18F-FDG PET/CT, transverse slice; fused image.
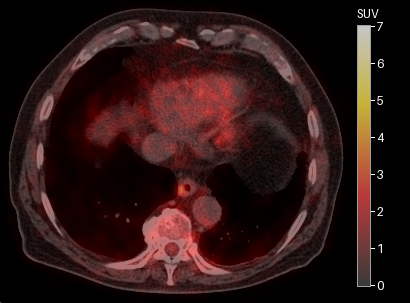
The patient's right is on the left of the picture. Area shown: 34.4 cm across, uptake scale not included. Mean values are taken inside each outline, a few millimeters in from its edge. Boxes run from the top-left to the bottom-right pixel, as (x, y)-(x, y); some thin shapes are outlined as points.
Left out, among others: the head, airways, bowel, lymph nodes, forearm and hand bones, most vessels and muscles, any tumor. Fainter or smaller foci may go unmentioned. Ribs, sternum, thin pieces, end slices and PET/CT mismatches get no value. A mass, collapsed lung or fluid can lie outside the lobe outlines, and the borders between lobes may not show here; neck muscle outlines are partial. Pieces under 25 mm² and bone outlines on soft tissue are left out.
Thoracic level.
Liver at (96, 126)-(107, 134). Lower lobe of the left lung (200, 154)-(304, 265): mean SUV 0.3. Lower lobe of the right lung (46, 132)-(176, 259): mean SUV 0.4. Middle lobe of the right lung (51, 47)-(132, 146): mean SUV 0.3. Heart muscle at (216, 118)-(239, 145). Right atrium (151, 100)-(181, 140): mean SUV 1.2. The right ventricle is at (174, 74)-(245, 126), mean SUV 1.8. Aorta, (193, 195)-(221, 225), mean SUV 1.1. IVC, (142, 134)-(175, 162), mean SUV 0.9. Left paraspinal muscles (174, 266)-(216, 283): mean SUV 0.8. Right paraspinal muscles (131, 264)-(164, 280): mean SUV 0.9. Sternum at (178, 39)-(197, 47). Vertebrae (parts of two levels), (154, 208)-(192, 260) and (165, 264)-(176, 283), mean SUV 1.9. The right ribs are at (71, 50)-(89, 68) and (40, 97)-(51, 120) and (37, 144)-(42, 168) and (42, 194)-(61, 234) and outline (146, 239) (153, 240) (155, 249) (143, 265) (133, 268) (108, 265) (138, 257) (148, 247). Left ribs at (279, 64)-(293, 83) and (308, 112)-(318, 137) and (308, 160)-(315, 183) and (277, 212)-(305, 253) and outline (192, 243) (196, 245) (197, 253) (207, 264) (224, 271) (222, 273) (208, 273) (200, 269) (189, 252).